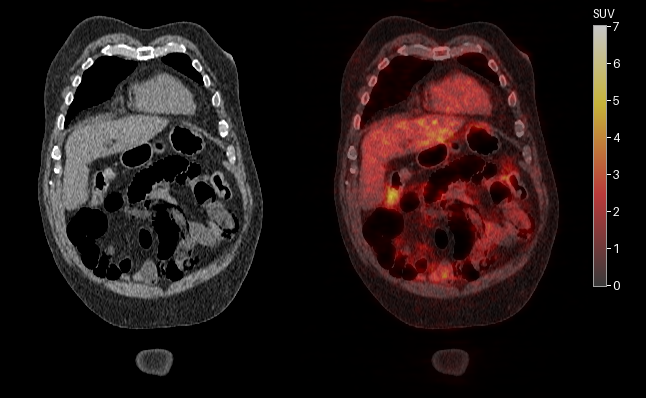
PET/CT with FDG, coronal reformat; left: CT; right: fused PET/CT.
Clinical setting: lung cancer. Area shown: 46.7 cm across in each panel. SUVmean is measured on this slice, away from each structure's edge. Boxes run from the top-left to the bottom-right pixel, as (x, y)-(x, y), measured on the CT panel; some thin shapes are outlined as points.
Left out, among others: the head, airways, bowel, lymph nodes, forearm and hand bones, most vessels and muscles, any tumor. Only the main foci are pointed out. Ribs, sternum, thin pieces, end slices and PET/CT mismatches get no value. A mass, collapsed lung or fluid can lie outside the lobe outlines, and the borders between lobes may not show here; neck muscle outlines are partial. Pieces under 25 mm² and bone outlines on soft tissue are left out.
The plane lies in the front part of the trunk.
Liver, (61, 116)-(167, 209), SUVmean about 2.3. The right middle lobe is at outline (115, 73) (128, 74) (116, 83) (110, 97) (101, 100) (97, 104) (82, 108) (72, 115) (64, 125) (65, 116) (68, 114) (68, 109) (82, 77) (104, 77), SUVmean about 0.4. The left upper lobe is at (161, 54)-(203, 83), SUVmean about 0.4. Right upper lobe (82, 56)-(135, 76): SUVmean about 0.4. Stomach (168, 126)-(204, 155) and (120, 139)-(166, 168): SUVmean about 0.6; within 1 cm of its outline or inside it: peak SUV 4.2 in this picture. Right ventricle (133, 73)-(194, 114): SUVmean about 2.1. Sternum: (136, 47)-(154, 59). Right ribs at (101, 49)-(103, 52) and (82, 58)-(92, 68) and (72, 77)-(80, 85) and (65, 94)-(72, 104) and (57, 115)-(63, 129). The left ribs are at (181, 45)-(184, 52) and (192, 60)-(201, 70) and (203, 75)-(209, 85) and (213, 92)-(219, 104).
There is also increased uptake at (91, 190)-(100, 200) (peak SUV 4.8 in this picture).